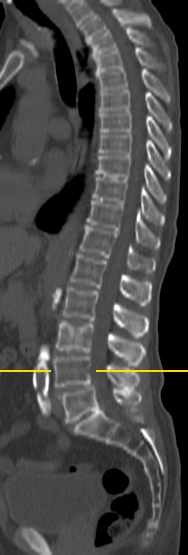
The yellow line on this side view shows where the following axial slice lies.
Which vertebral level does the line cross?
The line runs through the body of L4.
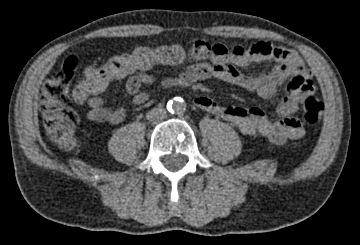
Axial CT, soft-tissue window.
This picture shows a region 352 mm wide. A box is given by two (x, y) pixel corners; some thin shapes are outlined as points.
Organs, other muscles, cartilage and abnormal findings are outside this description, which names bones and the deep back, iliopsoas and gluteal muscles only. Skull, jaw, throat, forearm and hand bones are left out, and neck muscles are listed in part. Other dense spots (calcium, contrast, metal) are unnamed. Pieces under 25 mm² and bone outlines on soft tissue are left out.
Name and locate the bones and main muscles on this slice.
| Structure | Location |
|---|---|
| L4 vertebra | outline (168, 120) (184, 121) (192, 129) (198, 153) (210, 164) (202, 166) (198, 163) (195, 171) (188, 171) (177, 181) (177, 200) (171, 200) (171, 181) (163, 173) (155, 173) (152, 166) (139, 168) (150, 151) (151, 134) (158, 124) |
| left deep back muscles | (181, 172)-(243, 222) |
| right deep back muscles | (103, 175)-(169, 222) |
| left psoas | (200, 119)-(239, 160) |
| right psoas | (110, 122)-(145, 162) |